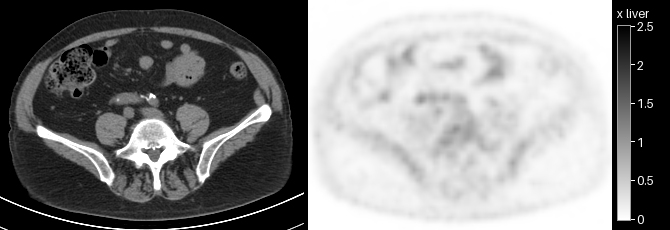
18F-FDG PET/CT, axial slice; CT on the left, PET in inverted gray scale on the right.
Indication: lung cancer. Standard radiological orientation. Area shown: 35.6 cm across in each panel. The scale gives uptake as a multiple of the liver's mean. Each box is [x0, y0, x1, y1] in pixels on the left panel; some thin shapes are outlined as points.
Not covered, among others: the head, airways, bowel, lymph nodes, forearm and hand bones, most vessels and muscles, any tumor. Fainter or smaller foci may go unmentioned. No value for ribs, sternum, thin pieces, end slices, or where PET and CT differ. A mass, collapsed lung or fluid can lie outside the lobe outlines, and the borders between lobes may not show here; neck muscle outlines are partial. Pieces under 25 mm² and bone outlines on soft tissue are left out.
Lower abdomen, at the iliac crests.
| Structure | Location | Uptake |
|---|---|---|
| left common iliac artery | [147, 94, 157, 106] | - |
| right iliac artery | [116, 93, 138, 103] | - |
| left common iliac vein | [142, 108, 162, 118] | - |
| right common iliac vein | [123, 108, 133, 118] | - |
| left deep back muscles | [162, 167, 195, 198] | mean uptake 0.3 times the liver's |
| right deep back muscles | [115, 167, 151, 200] | mean uptake 0.3 times the liver's |
| left gluteus medius | outline 256,123 261,125 259,133 218,166 213,167 212,162 219,149 | mean uptake 0.3 times the liver's |
| right gluteus medius | outline 46,141 63,145 83,155 94,166 95,173 49,149 44,144 | mean uptake 0.3 times the liver's |
| left psoas | [176, 105, 206, 137] | mean uptake 0.4 times the liver's |
| right psoas | [96, 114, 124, 143] | mean uptake 0.5 times the liver's |
| right iliacus | [81, 142, 94, 146] | - |
| left ilium | outline 263,106 269,108 269,117 248,125 222,143 210,161 208,175 200,181 196,169 204,145 233,130 | mean uptake 0.6 times the liver's |
| right ilium | outline 37,127 101,154 113,174 110,185 101,180 97,168 89,158 60,142 40,136 | mean uptake 0.7 times the liver's |
| vertebra | outline 149,120 165,124 180,142 189,147 183,152 177,152 173,147 163,144 155,148 139,149 153,163 166,149 173,155 172,159 165,161 159,168 158,189 154,187 154,175 146,162 137,163 131,158 116,154 128,144 135,128 | mean uptake 0.8 times the liver's |